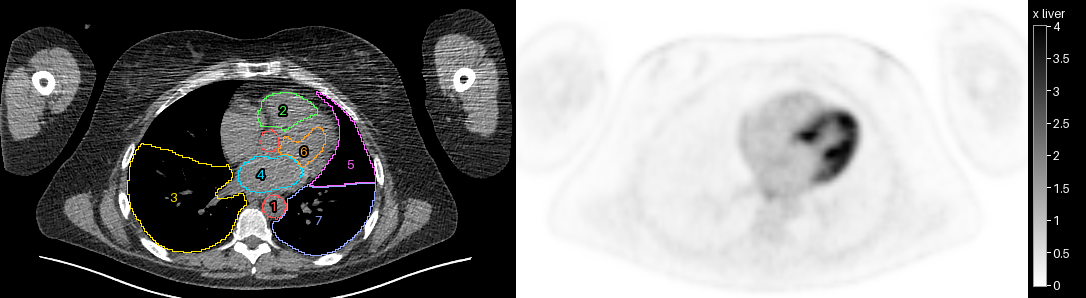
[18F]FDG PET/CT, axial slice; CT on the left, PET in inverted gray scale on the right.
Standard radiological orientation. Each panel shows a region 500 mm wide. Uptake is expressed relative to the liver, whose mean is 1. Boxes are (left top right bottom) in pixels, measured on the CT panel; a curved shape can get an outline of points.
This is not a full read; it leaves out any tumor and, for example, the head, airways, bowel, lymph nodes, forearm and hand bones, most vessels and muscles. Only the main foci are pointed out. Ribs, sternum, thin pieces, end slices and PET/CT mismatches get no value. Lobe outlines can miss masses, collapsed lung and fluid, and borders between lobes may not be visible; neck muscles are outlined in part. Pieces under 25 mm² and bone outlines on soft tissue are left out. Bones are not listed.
Thoracic level.
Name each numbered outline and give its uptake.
1: aorta, mean uptake 0.9 times the liver's
2: right ventricle, mean uptake 1.0 times the liver's
3: right lower lobe, mean uptake 0.3 times the liver's
4: left atrium, mean uptake 1.0 times the liver's
5: left upper lobe, mean uptake 0.4 times the liver's
6: left ventricle, mean uptake 1.7 times the liver's
7: left lower lobe, mean uptake 0.3 times the liver's
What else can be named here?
Right middle lobe: (141 80 243 165); mean uptake 0.2 times the liver's
Myocardium: outline 318,113 330,119 336,127 336,147 319,171 303,175 303,168 323,151 326,133 322,127 315,126 297,141 286,135 286,130; mean uptake 3.2 times the liver's
Right atrium: (221 110 260 160); mean uptake 0.9 times the liver's
Left deep back muscles: (258 253 297 272); mean uptake 0.3 times the liver's
Right deep back muscles: (209 253 248 271); mean uptake 0.4 times the liver's